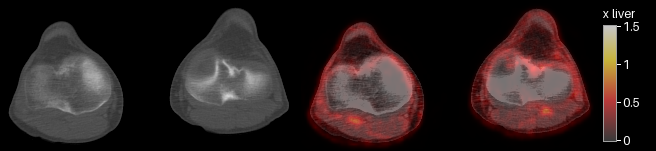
FDG PET/CT, transverse slice (bone window); left: CT; right: fused PET/CT.
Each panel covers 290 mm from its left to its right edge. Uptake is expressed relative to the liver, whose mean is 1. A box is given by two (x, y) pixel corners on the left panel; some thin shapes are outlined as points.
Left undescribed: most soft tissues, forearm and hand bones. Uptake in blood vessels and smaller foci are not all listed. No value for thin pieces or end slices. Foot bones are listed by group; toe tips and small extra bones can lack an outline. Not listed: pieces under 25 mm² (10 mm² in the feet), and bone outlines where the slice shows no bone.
Level of the knees.
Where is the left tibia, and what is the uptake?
At (185, 51)-(270, 105); mean uptake 0.1 times the liver's.
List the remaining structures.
Right tibia: (24, 56)-(110, 115); mean uptake 0.1 times the liver's